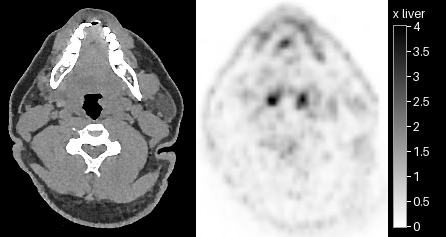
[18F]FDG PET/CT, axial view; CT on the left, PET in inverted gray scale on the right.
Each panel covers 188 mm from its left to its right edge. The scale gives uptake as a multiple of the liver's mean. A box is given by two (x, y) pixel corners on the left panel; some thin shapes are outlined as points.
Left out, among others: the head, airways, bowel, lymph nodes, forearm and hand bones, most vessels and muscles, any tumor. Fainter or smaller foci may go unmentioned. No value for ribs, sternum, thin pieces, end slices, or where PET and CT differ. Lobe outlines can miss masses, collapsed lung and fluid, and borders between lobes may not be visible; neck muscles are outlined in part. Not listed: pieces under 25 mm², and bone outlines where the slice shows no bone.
Level of the middle cervical spine.
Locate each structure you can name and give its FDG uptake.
Cervical vertebrae (parts of two levels): (88, 125)-(102, 130) and (65, 129)-(120, 170); mean uptake 0.8 times the liver's
A focus of increased uptake lies at the level of the middle of the neck, right of the midline, in front of the spine, at (68, 86)-(88, 106); peak above 4 times the liver's mean, the top of the scale. There is a focus of increased uptake at the level of the middle of the neck, left of the midline, in front of the spine (peak above 4 times the liver's mean, the top of the scale), at (92, 88)-(113, 109). Focal uptake at the level of the middle of the neck, over 4 cm in front of the spine, near the midline, at (80, 36)-(97, 51): peak uptake 3.3 times the liver's mean. There is a focus of increased uptake at the level of the middle of the neck, over 4 cm in front of the spine (peak uptake 2.3 times the liver's mean), at (87, 17)-(127, 60). Focal uptake at the level of the middle of the neck, over 4 cm in front of the spine, at (59, 29)-(74, 47): peak uptake 2.1 times the liver's mean.